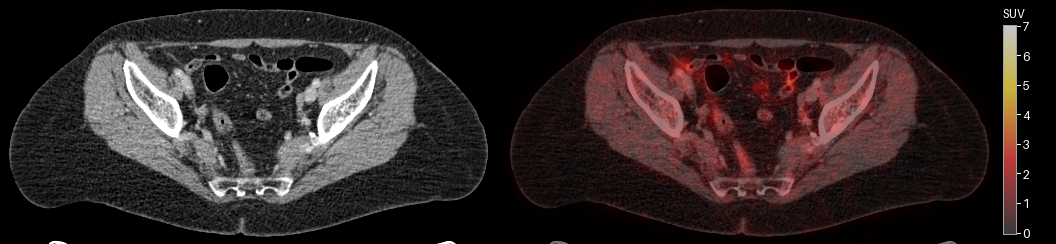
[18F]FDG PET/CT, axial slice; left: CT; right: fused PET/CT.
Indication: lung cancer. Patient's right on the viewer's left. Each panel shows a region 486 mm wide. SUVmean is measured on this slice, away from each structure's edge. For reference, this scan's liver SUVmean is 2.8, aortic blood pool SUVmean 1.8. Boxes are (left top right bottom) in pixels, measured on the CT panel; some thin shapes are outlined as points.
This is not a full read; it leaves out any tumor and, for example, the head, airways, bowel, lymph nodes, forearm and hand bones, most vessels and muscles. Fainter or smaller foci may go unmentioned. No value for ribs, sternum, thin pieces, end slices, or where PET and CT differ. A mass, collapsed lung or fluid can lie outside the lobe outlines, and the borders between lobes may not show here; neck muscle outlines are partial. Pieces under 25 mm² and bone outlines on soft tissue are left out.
The slice passes through the pelvis.
The left external iliac artery is at (312 78 320 86). The right external iliac artery is at (173 69 181 75). The left external iliac vein is at (304 84 317 102). The right external iliac vein is at (181 75 192 94). Left gluteus maximus outline 392,135 402,135 402,142 389,157 338,177 308,194 293,194 293,186 302,176 326,159 351,152 373,139: SUVmean 0.6. Right gluteus maximus, outline 95,124 128,133 171,153 203,178 211,195 199,195 169,175 113,148 98,134, SUVmean 0.7. The left gluteus medius is at outline 395,63 402,63 411,76 409,122 397,131 333,151 339,139 381,105, SUVmean 0.8. Right gluteus medius, outline 98,59 106,61 111,89 121,106 164,143 153,142 138,132 90,120 85,109 85,93 90,69, SUVmean 0.9. Left gluteus minimus outline 384,61 391,61 394,66 380,102 349,125 372,97 376,73: SUVmean 0.8. Right gluteus minimus outline 112,58 118,59 124,86 151,119 152,126 136,117 122,102 110,65: SUVmean 0.8. Left iliopsoas (318 49 372 102): SUVmean 1.0. The right iliopsoas is at outline 130,46 177,78 180,84 178,95 172,97 145,77 127,54, SUVmean 0.9. Left ilium outline 373,61 377,64 374,85 365,106 337,134 326,142 318,142 318,119 324,104 354,86: SUVmean 1.3. Right ilium, (124 61 183 137), SUVmean 1.2. Sacrum, (209 176 291 195), SUVmean 0.9.